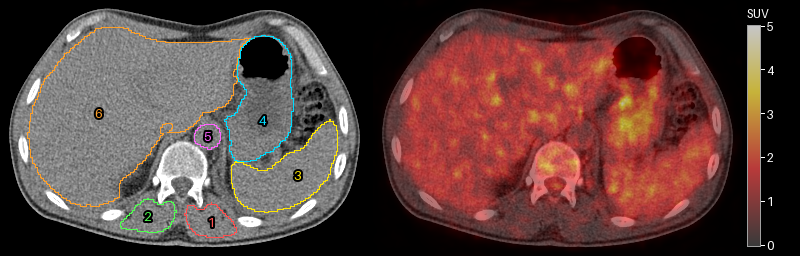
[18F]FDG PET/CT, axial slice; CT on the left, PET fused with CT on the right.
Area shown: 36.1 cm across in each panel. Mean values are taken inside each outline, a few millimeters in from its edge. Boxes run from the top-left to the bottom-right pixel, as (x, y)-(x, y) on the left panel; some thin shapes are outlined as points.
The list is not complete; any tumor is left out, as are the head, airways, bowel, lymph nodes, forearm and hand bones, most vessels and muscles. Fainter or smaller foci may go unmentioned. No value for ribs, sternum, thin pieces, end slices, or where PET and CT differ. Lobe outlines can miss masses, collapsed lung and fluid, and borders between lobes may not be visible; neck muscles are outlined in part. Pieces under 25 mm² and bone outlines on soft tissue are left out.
Abdominal level.
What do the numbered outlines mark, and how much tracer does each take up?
1: left deep back muscles, SUVmean 0.6
2: right deep back muscles, SUVmean 0.6
3: spleen, SUVmean 1.9, above the liver
4: stomach, SUVmean 1.8; in or next to it: peak SUV 4.7 in this picture
5: aorta, SUVmean 1.1, below the liver
6: liver, SUVmean 1.6
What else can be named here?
Inferior vena cava: (161, 124)-(171, 132)
Vertebra: (157, 141)-(206, 206); SUVmean 2.1
Right ribs: (27, 79)-(39, 103) and (20, 138)-(26, 161) and (154, 177)-(158, 184) and (47, 193)-(68, 209) and (103, 210)-(122, 218)
Left ribs: (340, 108)-(347, 134) and (335, 155)-(345, 178) and (291, 201)-(314, 218) and (238, 216)-(259, 226)